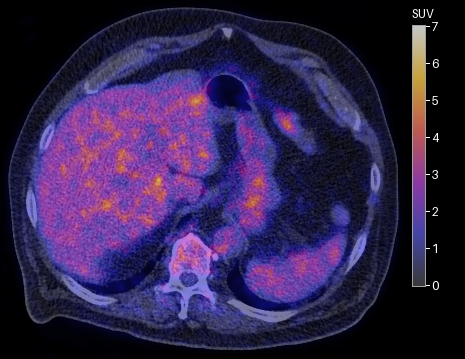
18F-FDG PET/CT, axial view; PET fused with CT.
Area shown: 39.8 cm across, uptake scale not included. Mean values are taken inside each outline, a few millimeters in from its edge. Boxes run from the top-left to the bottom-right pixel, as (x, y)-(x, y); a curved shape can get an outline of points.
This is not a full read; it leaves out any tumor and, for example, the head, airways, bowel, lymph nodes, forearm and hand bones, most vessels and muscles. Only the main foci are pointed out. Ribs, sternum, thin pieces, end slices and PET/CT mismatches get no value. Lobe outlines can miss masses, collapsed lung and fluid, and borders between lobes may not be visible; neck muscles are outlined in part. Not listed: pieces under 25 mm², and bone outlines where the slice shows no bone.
Lower chest and upper abdomen.
| Structure | Location | Uptake |
|---|---|---|
| liver | (36, 69)-(221, 277) | SUVmean 2.7 |
| left lower lobe | outline (236, 266) (246, 288) (263, 302) (275, 303) (282, 308) (254, 307) (242, 301) (228, 282) (228, 275) | - |
| right lower lobe | outline (151, 263) (153, 267) (127, 290) (106, 293) (93, 287) (107, 288) (124, 282) (139, 274) | - |
| spleen | (246, 234)-(347, 301) | SUVmean 2.5, similar to the liver |
| stomach | (205, 72)-(281, 233) | SUVmean 1.9; in or next to it: peak SUV 5.2 in this picture |
| aorta | (214, 226)-(244, 257) | SUVmean 2.3, similar to the liver |
| inferior vena cava | (170, 188)-(189, 199) | - |
| portal and splenic vein | (153, 146)-(159, 156) | - |
| left deep back muscles | (190, 298)-(244, 330) | SUVmean 0.9 |
| right deep back muscles | (125, 294)-(176, 321) | SUVmean 1.0 |
| vertebrae (parts of two levels) | (154, 234)-(216, 307) and (179, 297)-(187, 317) | SUVmean 2.7 |
| right ribs | (85, 81)-(95, 93) and (40, 126)-(53, 148) and (26, 191)-(36, 227) and outline (63, 277) (72, 278) (86, 291) (102, 297) (115, 298) (116, 301) (107, 304) (88, 301) (71, 290) | - |
| left ribs | (371, 165)-(379, 191) and (345, 237)-(364, 273) and outline (230, 298) (260, 311) (293, 313) (279, 321) (266, 321) (261, 317) (243, 313) (228, 302) | - |